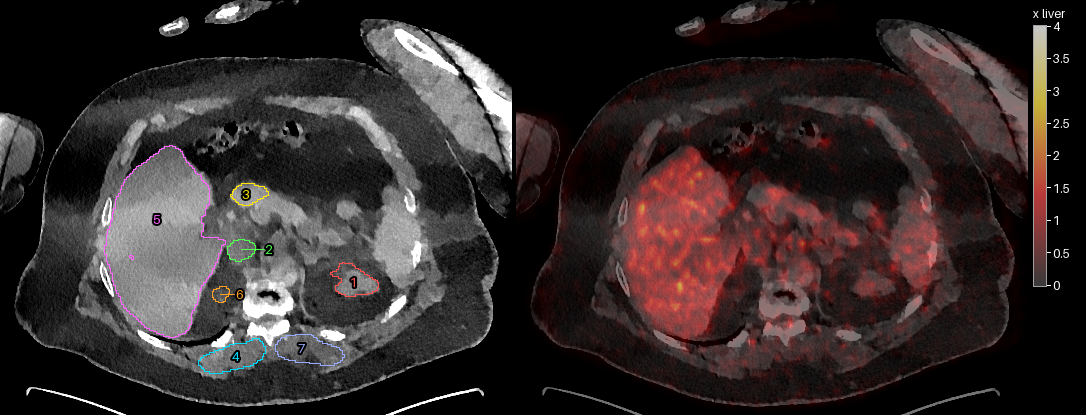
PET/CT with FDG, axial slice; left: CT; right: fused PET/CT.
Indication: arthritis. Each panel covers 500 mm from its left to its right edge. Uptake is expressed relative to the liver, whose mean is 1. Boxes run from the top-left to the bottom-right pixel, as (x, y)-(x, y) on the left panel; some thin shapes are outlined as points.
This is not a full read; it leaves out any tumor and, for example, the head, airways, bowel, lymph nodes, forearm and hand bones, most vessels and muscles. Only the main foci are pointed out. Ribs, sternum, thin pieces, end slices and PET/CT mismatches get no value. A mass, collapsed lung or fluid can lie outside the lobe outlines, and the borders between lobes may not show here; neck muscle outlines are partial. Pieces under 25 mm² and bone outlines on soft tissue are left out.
Abdominal level.
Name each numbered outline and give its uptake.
1: left kidney
2: IVC, about 0.5 x liver
3: stomach with its contents, about 0.5 x liver
4: right paraspinal muscles, about 0.3 x liver
5: liver, mean uptake on this slice 1.1 times the whole liver's mean
6: right kidney
7: left paraspinal muscles, about 0.2 x liver
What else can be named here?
Left adrenal: (298, 245)-(326, 264); about 0.3 x liver
Right adrenal: (230, 260)-(238, 265)
Lower lobe of the right lung: (199, 338)-(212, 342)
Pancreas: outline (269, 193) (291, 200) (307, 216) (320, 216) (324, 223) (334, 222) (352, 235) (339, 242) (335, 234) (299, 233) (295, 223) (282, 218) (277, 211) (272, 211) (263, 222) (253, 221) (250, 205); about 0.6 x liver
Spleen: (375, 188)-(412, 282); about 0.6 x liver
Aorta: (270, 257)-(297, 284); about 0.6 x liver
Portal or splenic vein: (297, 234)-(338, 242) and (281, 219)-(294, 236) and (222, 225)-(235, 233)
Vertebrae (parts of two levels): (255, 280)-(287, 294) and (244, 308)-(274, 316) and (278, 318)-(287, 325) and (249, 322)-(257, 327) and outline (284, 326) (287, 326) (286, 333) (278, 334) (272, 340) (271, 347) (260, 334) (247, 333) (249, 328) (264, 329) (269, 332)
Right ribs: (101, 200)-(111, 226) and (100, 264)-(113, 296) and (138, 330)-(171, 349) and (211, 330)-(231, 346)
Left ribs: (405, 189)-(414, 212) and (412, 243)-(420, 268) and (381, 297)-(405, 322) and (318, 330)-(344, 340)